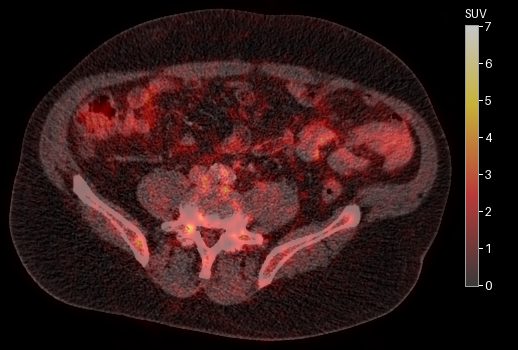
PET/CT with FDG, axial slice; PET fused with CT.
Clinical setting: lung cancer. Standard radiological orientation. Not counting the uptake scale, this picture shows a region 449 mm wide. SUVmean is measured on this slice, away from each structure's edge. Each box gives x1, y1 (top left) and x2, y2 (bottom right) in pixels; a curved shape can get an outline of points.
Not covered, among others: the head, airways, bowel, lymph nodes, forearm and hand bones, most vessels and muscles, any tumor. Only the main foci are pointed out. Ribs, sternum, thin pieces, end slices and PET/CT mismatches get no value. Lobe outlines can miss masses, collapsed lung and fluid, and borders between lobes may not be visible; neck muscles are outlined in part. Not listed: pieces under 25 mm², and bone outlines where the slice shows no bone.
Lower abdomen, at the iliac crests.
Left common iliac artery at x1=222 y1=169 x2=235 y2=185. Right common iliac artery: x1=210 y1=163 x2=224 y2=177. The inferior vena cava is at x1=191 y1=166 x2=204 y2=180. The left deep back muscles are at x1=211 y1=258 x2=253 y2=302, SUVmean 0.9. Right deep back muscles x1=153 y1=243 x2=199 y2=294: SUVmean 0.6. Left gluteus medius, x1=279 y1=230 x2=353 y2=277, SUVmean 0.7. Right gluteus medius, outline 77,204 90,207 109,221 127,246 127,251 117,250 86,225 77,213, SUVmean 0.7. Left psoas, x1=248 y1=183 x2=295 y2=228, SUVmean 1.0. The left iliacus is at x1=282 y1=232 x2=296 y2=239. Right psoas x1=137 y1=170 x2=186 y2=216: SUVmean 1.0. Right iliacus at x1=119 y1=209 x2=130 y2=217. Left ilium outline 350,204 356,204 359,209 356,225 339,229 296,251 276,269 270,282 259,288 260,269 274,247 319,232: SUVmean 1.7. Right ilium outline 74,175 79,175 102,203 138,227 149,252 149,260 144,266 137,260 130,244 120,236 119,230 74,193: SUVmean 1.6. Vertebrae (parts of two levels) outline 187,206 196,207 202,217 241,215 246,220 244,228 259,235 261,243 245,242 237,248 225,240 213,257 209,277 202,277 202,257 196,240 193,237 179,239 176,231 162,228 163,223 178,220 180,207 and x1=223 y1=244 x2=232 y2=250: SUVmean 2.4.